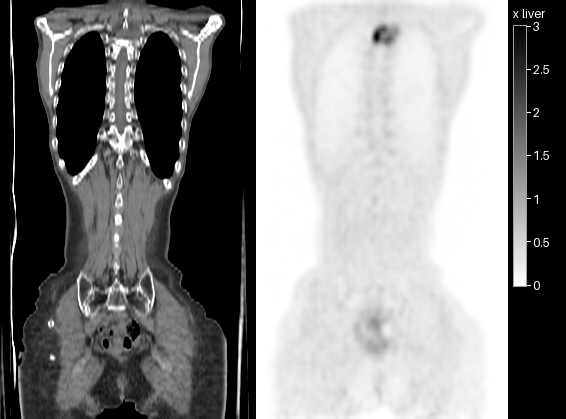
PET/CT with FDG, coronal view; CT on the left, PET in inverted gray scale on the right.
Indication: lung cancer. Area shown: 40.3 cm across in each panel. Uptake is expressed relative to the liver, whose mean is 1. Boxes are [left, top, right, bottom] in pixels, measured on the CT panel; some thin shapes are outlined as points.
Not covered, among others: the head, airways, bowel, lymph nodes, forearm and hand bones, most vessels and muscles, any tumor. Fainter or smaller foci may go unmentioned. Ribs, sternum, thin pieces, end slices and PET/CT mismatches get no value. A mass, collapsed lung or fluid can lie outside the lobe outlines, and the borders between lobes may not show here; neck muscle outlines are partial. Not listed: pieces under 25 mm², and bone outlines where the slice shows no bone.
The plane lies in the back part of the trunk.
| Structure | Location | Uptake |
|---|---|---|
| left lower lobe | [134, 63, 181, 177] | mean uptake 0.2 times the liver's |
| right lower lobe | [57, 66, 106, 174] | mean uptake 0.2 times the liver's |
| left upper lobe | [139, 31, 180, 80] | mean uptake 0.1 times the liver's |
| right upper lobe | [62, 31, 104, 80] | mean uptake 0.1 times the liver's |
| left deep back muscles | [120, 159, 157, 284] and [128, 9, 144, 37] | mean uptake 0.4 times the liver's |
| right deep back muscles | [80, 156, 116, 287] and [106, 13, 121, 37] | mean uptake 0.4 times the liver's |
| left gluteus maximus | [144, 285, 193, 409] | mean uptake 0.3 times the liver's |
| right gluteus maximus | [55, 285, 100, 409] | mean uptake 0.4 times the liver's |
| left ilium | [138, 269, 154, 312] | mean uptake 0.2 times the liver's |
| right ilium | [77, 272, 91, 315] | mean uptake 0.3 times the liver's |
| sacrum | [87, 278, 146, 315] | mean uptake 0.3 times the liver's |
| left scapula | outline 212,16 218,16 220,24 216,30 213,30 212,33 208,34 208,37 201,41 198,50 198,68 195,75 195,83 189,99 188,91 191,90 197,65 198,44 192,37 187,37 187,34 183,33 183,31 189,31 190,34 200,34 | mean uptake 0.2 times the liver's |
| right scapula | outline 38,19 45,19 47,27 50,28 50,30 52,31 53,34 61,34 62,31 70,31 70,33 66,34 66,37 62,37 61,40 56,40 55,43 53,44 52,55 50,59 50,83 52,88 52,93 50,93 49,90 49,69 50,68 50,56 52,49 51,38 48,37 47,33 44,33 44,31 42,30 41,27 38,27 37,24 | - |
| vertebrae (parts of 16 levels) | [124, 9, 126, 15] and [123, 19, 126, 27] and [108, 25, 110, 30] and [108, 38, 138, 49] and [111, 50, 117, 58] and [127, 50, 132, 58] and [111, 66, 114, 77] and [126, 66, 129, 80] and [108, 81, 114, 96] and [125, 81, 129, 96] and [110, 97, 114, 108] and [125, 97, 129, 108] and [109, 113, 113, 121] and [126, 113, 130, 121] and [104, 125, 135, 152] and [116, 156, 123, 168] and [116, 175, 121, 187] and [115, 194, 121, 205] and [116, 213, 121, 224] and [114, 235, 118, 240] and [114, 263, 117, 271] | mean uptake 0.6 times the liver's |
| right ribs | outline 90,25 102,25 102,27 98,27 97,30 86,30 85,33 78,33 77,37 75,37 75,34 77,34 78,31 81,31 82,28 89,28 and [102, 34, 107, 40] and [64, 44, 72, 55] and [105, 47, 110, 55] and [59, 63, 63, 71] and [107, 63, 111, 71] and [106, 78, 109, 87] and [56, 81, 60, 90] and [105, 94, 109, 102] and [53, 97, 57, 108] and [104, 113, 109, 118] and [53, 116, 56, 127] and [98, 128, 105, 137] and [53, 138, 56, 149] and outline 92,156 96,156 96,162 94,165 92,165 91,168 85,172 83,177 81,177 77,183 73,183 73,178 75,175 80,175 81,172 84,171 88,165 89,159 91,159 and [59, 159, 63, 168] | - |
| left ribs | [145, 25, 162, 30] and [166, 31, 177, 40] and [140, 38, 146, 46] and [179, 50, 185, 62] and [134, 50, 140, 58] and [131, 63, 135, 71] and [182, 66, 186, 77] and [130, 78, 133, 87] and [181, 84, 185, 93] and [130, 94, 133, 102] and [182, 100, 186, 112] and [132, 109, 136, 118] and [182, 119, 185, 130] and [135, 125, 142, 140] and [179, 141, 184, 149] and [140, 147, 148, 165] and [176, 163, 179, 171] and [164, 178, 170, 190] | - |
Focal uptake in the chest, near the midline, next to the spine and the right deep back muscles, at [116, 25, 137, 40]: peak above 3 times the liver's mean, the top of the scale.